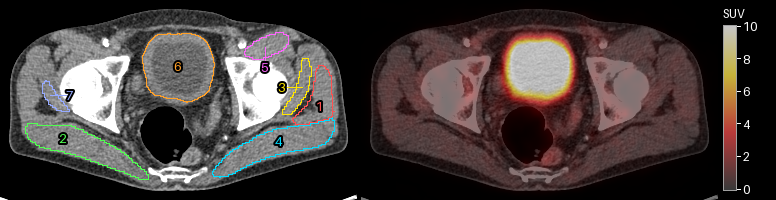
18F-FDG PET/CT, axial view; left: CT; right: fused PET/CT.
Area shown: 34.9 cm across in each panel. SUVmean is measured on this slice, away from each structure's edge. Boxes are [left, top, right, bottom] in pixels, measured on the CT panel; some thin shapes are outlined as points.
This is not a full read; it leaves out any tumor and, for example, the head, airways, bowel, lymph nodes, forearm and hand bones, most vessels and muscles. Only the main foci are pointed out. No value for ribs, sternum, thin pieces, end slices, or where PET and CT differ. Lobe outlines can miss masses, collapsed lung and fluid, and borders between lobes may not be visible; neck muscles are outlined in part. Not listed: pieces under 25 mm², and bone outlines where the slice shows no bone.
Pelvis.
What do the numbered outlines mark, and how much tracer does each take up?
1: left gluteus medius, SUVmean about 0.8
2: right gluteus maximus, SUVmean about 0.6
3: left gluteus minimus, SUVmean about 0.8
4: left gluteus maximus, SUVmean about 0.6
5: left iliopsoas, SUVmean about 0.6
6: urinary bladder, peak over SUV 10, where the scale ends
7: right gluteus minimus, SUVmean about 1.0
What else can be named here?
Left external iliac or femoral artery: [238, 38, 246, 47]
Right external iliac or femoral artery: [102, 38, 108, 45]
Left external iliac or femoral vein: [227, 45, 238, 56]
Right external iliac or femoral vein: [110, 40, 120, 51]
Right gluteus medius: [16, 66, 49, 122]; SUVmean about 0.8
Right iliopsoas: [62, 32, 103, 57]; SUVmean about 0.7
Left ilium and acetabulum: [225, 57, 281, 130]; SUVmean about 1.0
Right hip bone around the acetabulum: [74, 56, 129, 132]; SUVmean about 1.1
Sacrum: [150, 166, 205, 181]; SUVmean about 0.6
Left femur: [251, 66, 288, 104]; SUVmean about 0.5
Right femur: [59, 63, 103, 106]; SUVmean about 0.6